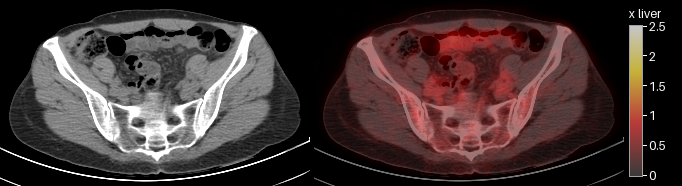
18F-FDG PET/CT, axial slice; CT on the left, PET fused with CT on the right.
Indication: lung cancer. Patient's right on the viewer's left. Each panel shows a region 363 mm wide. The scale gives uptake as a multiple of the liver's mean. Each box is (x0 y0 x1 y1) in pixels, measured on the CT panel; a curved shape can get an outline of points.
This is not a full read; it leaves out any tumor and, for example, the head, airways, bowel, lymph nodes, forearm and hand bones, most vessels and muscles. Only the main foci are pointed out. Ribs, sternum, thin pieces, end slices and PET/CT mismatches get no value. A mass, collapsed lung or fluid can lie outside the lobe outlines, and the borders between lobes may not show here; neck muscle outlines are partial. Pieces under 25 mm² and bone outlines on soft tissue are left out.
The slice passes through the pelvis.
Left iliac artery: (186 73 191 78). Right iliac artery at (111 78 119 86). Left iliac vein: (184 81 198 91). The right iliac vein is at (109 86 122 96). Left deep back muscles: (170 151 182 158). Right deep back muscles at (132 153 150 159). Left gluteus maximus outline 257,101 264,102 266,111 256,123 207,151 196,151 228,113: mean uptake 0.2 times the liver's. Right gluteus maximus, outline 48,110 59,112 87,127 107,141 121,157 112,158 60,133 46,121 44,113, mean uptake 0.2 times the liver's. Left gluteus medius (224 46 271 107): mean uptake 0.2 times the liver's. The right gluteus medius is at outline 37,64 44,68 56,84 85,105 91,116 90,124 63,109 47,105 38,98 33,77 33,69, mean uptake 0.2 times the liver's. The left gluteus minimus is at outline 254,39 257,43 257,54 252,68 241,79 228,86 229,80 245,64 250,44. Right gluteus minimus at outline 46,54 50,56 56,69 80,91 81,95 63,86 50,75 45,62. Left iliopsoas, outline 238,36 240,43 231,63 214,83 205,87 199,80 188,75 186,64 190,58 202,56 212,64 234,45, mean uptake 0.3 times the liver's. Right iliopsoas (67 57 114 93): mean uptake 0.3 times the liver's. Left ilium outline 244,26 254,28 257,32 248,43 244,64 223,87 214,119 203,134 198,135 197,120 201,100 234,60 244,35: mean uptake 0.6 times the liver's. The right ilium is at outline 54,37 72,71 105,100 114,128 111,140 98,129 84,92 59,71 54,56 43,46, mean uptake 0.6 times the liver's. Sacrum (108 94 201 160): mean uptake 0.5 times the liver's.